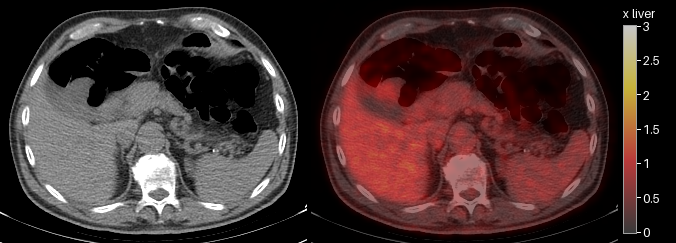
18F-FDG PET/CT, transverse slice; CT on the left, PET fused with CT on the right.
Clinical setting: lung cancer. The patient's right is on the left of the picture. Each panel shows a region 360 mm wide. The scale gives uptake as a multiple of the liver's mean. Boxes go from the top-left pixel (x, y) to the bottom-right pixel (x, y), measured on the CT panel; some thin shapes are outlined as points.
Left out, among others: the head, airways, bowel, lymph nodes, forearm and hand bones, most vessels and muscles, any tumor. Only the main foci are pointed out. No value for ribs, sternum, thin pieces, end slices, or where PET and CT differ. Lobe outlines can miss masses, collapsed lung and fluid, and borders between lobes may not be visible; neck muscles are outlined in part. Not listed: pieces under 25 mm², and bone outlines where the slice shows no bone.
The slice passes through the abdomen.
Structures:
Left adrenal gland: (175, 138) to (189, 150)
Right adrenal gland: (114, 145) to (127, 159)
Gallbladder: (44, 80) to (86, 118); mean uptake 0.6 times the liver's
Left kidney: (186, 160) to (191, 169)
Liver: (29, 74) to (123, 204); here 1.0 times the whole liver's mean
Pancreas: outline (142, 82) (157, 83) (159, 91) (168, 93) (182, 107) (190, 116) (187, 131) (179, 123) (184, 119) (182, 115) (174, 114) (158, 105) (154, 106) (154, 103) (142, 101) (128, 110) (122, 108) (123, 97) (129, 89) and (191, 133) to (201, 138); mean uptake 0.6 times the liver's
Spleen: (195, 129) to (277, 201); mean uptake 0.7 times the liver's
Stomach: (182, 32) to (214, 50); mean uptake 0.2 times the liver's
Aorta: (137, 124) to (164, 152); mean uptake 0.7 times the liver's
Inferior vena cava: (117, 120) to (136, 145); mean uptake 0.8 times the liver's
Portal and splenic vein: (128, 102) to (154, 113) and (173, 125) to (195, 140) and (222, 143) to (233, 152)
Left deep back muscles: (163, 204) to (208, 223); mean uptake 0.3 times the liver's
Right deep back muscles: (107, 207) to (154, 223); mean uptake 0.4 times the liver's
Vertebra: (136, 156) to (178, 213); mean uptake 0.5 times the liver's
Right ribs: (31, 66) to (41, 86) and (22, 107) to (28, 125) and (26, 146) to (34, 165) and (46, 186) to (65, 202) and (93, 203) to (123, 211)
Left ribs: (263, 59) to (274, 76) and (276, 96) to (283, 112) and (279, 134) to (285, 153) and (251, 180) to (268, 197) and (200, 203) to (222, 209)